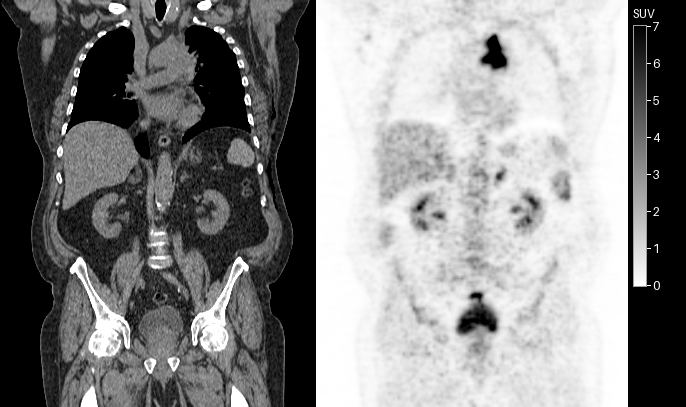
18F-FDG PET/CT, coronal reformat; CT on the left, PET in inverted gray scale on the right.
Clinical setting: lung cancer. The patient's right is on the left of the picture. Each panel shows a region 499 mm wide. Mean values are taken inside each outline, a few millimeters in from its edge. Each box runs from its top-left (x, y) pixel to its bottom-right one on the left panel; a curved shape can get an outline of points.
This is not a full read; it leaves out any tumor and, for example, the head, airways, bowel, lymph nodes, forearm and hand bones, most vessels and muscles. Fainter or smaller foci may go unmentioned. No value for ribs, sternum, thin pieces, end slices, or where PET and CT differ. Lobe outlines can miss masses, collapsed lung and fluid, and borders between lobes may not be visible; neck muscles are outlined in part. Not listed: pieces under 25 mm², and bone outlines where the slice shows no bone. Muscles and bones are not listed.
The plane lies in the middle of the trunk.
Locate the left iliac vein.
At (161, 270) to (178, 284) and (181, 287) to (189, 299).
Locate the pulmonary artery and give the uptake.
At (133, 62) to (184, 87); SUVmean about 1.3.
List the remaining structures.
Left adrenal gland: (180, 169) to (189, 181); overlapped by the focus
Aorta: (155, 152) to (172, 213) and (150, 43) to (184, 65); SUVmean about 2.0 away from the focus
Stomach: (185, 146) to (201, 164); SUVmean about 1.4
Left thyroid lobe: (164, 0) to (178, 22); SUVmean about 0.9
Myocardium: (177, 103) to (201, 128); SUVmean about 1.7
Left kidney: (197, 189) to (229, 233); SUVmean about 3.1
Right middle lobe: (73, 88) to (133, 110); SUVmean about 0.5
Spleen: (227, 139) to (253, 166); SUVmean about 1.4
Left atrium: (144, 90) to (182, 121); SUVmean about 1.5
Left upper lobe: (185, 26) to (243, 108); SUVmean about 0.5
Right adrenal gland: (129, 176) to (140, 183) and (136, 165) to (140, 173)
Right kidney: (92, 193) to (121, 237); SUVmean about 3.0
Left lower lobe: (183, 96) to (249, 142); SUVmean about 0.2
Right iliac vein: (134, 274) to (140, 292)
Liver: (62, 122) to (138, 209); SUVmean about 2.0
Urinary bladder: (139, 302) to (181, 337); peak over SUV 7, where the scale ends
Right lower lobe: (66, 105) to (135, 130) and (136, 137) to (148, 157); SUVmean about 0.3
Right thyroid lobe: (141, 0) to (154, 18); SUVmean about 1.4
Right upper lobe: (77, 28) to (133, 93); SUVmean about 0.4
Portal and splenic vein: (213, 167) to (221, 170)
Inferior vena cava: (139, 118) to (150, 132)
On PET there is increased uptake at (141, 293) to (180, 333), in or next to the urinary bladder (peak over SUV 7, where the scale ends). Increased uptake in or close to the left kidney lies at (196, 206) to (203, 211), (205, 216) to (215, 224) and (209, 197) to (221, 209); brightest of these: peak SUV 6.3 in this picture. On PET there is increased uptake at (97, 199) to (111, 211), (102, 221) to (109, 228) and (117, 214) to (126, 218), in or next to the right kidney (brightest of these: peak over SUV 7, where the scale ends).
Focal uptake at the edge of the aorta, at (164, 34) to (191, 68): peak over SUV 7, where the scale ends. A focus of increased uptake lies in the left adrenal gland, at (180, 173) to (186, 179); peak SUV 5.9 in this picture.
There is also increased uptake at (246, 193) to (252, 198) (peak SUV 4.4 in this picture), outside the named organs.